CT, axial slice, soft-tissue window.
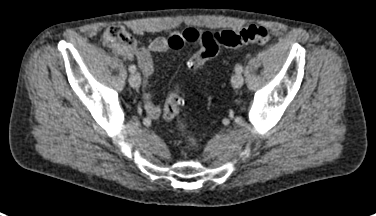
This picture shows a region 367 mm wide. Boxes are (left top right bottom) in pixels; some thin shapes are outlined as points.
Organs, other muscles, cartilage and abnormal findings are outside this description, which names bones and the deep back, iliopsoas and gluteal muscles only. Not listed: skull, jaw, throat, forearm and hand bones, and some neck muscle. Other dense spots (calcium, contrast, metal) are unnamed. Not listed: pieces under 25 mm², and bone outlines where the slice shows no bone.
Pelvic level.
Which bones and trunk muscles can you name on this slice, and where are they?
| Structure | Location |
|---|---|
| left iliac bone | (250 44 304 134) |
| right iliac bone | outline 60,41 71,44 89,74 116,92 123,116 119,135 128,145 129,155 121,149 121,139 107,134 70,86 63,53 58,48 |
| sacrum | (135 155 232 189) |
| left gluteus maximus | (235 130 341 184) |
| right gluteus maximus | (34 125 142 187) |
| left gluteus medius | (274 57 341 141) |
| right gluteus medius | outline 34,56 44,60 48,82 56,98 93,130 97,139 54,129 38,121 29,79 29,62 |
| left gluteus minimus | outline 317,51 324,54 325,59 319,68 313,92 286,119 286,107 305,79 308,57 |
| right gluteus minimus | outline 48,48 56,51 65,79 84,103 90,118 72,109 55,87 45,55 |
| left iliopsoas muscle | (243 30 304 87) |
| right iliopsoas muscle | (66 33 124 87) |